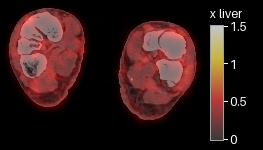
PET/CT with FDG, axial slice; PET fused with CT.
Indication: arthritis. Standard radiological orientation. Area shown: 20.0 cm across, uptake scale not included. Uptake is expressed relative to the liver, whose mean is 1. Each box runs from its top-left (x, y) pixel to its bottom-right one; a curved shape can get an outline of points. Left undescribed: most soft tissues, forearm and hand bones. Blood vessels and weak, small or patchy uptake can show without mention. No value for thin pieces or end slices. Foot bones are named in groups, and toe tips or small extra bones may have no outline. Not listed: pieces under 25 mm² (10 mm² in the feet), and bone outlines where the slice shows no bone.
Ankle or foot level.
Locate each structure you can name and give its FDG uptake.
| Structure | Location | Uptake |
|---|---|---|
| left tarsal bones | (143, 28) to (186, 87) | mean uptake 0.2 times the liver's |
| right tarsal bones | (17, 11) to (62, 76) | mean uptake 0.2 times the liver's |